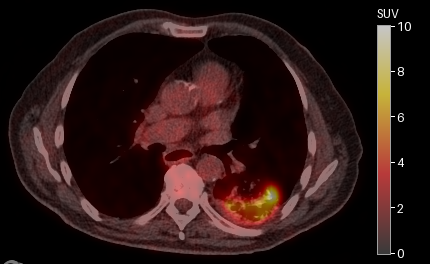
[18F]FDG PET/CT, axial slice; PET fused with CT.
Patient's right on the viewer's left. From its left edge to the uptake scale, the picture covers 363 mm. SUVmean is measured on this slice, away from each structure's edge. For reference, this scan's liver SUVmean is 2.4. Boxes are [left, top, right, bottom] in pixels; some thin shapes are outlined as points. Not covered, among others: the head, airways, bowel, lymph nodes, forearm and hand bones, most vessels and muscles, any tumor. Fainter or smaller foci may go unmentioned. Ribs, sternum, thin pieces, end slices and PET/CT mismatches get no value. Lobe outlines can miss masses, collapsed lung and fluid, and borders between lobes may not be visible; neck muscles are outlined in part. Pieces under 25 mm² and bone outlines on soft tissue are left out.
Chest.
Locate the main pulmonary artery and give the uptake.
At [196, 60, 229, 102]; SUVmean 1.5, below the liver.
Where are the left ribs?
At [285, 63, 306, 108] and [308, 132, 315, 154] and [301, 167, 310, 188] and outline 204,194 210,207 222,218 242,229 260,233 241,235 218,227 200,204 and [281, 195, 297, 219].
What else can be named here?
Left upper lobe: [210, 37, 306, 193]; SUVmean 0.4, well below the liver
Left lower lobe: [247, 170, 260, 179]
Left scapula: [306, 161, 336, 195]
Sternum: [170, 24, 207, 36]
Right deep back muscles: [145, 217, 176, 236]; SUVmean 1.0
Right upper lobe: [64, 34, 201, 210]; SUVmean 0.4, well below the liver
Vertebrae (parts of three levels): [165, 171, 190, 196] and [188, 181, 200, 213] and [177, 187, 189, 197] and [167, 194, 180, 211] and [167, 211, 196, 228] and [179, 232, 183, 239]
Right ribs: [62, 75, 75, 108] and [56, 126, 63, 146] and [60, 161, 70, 185] and [135, 193, 167, 223] and [82, 200, 101, 220]
Left deep back muscles: [187, 220, 221, 239]; SUVmean 0.9
Pulmonary artery: [145, 118, 187, 142]; SUVmean 1.9, below the liver
Aorta: [161, 80, 195, 113] and [196, 157, 221, 180]; SUVmean 1.8, below the liver
Right lower lobe: outline 148,152 160,154 167,167 160,193 152,205 133,216 113,216 100,211 123,208 131,199 139,182 137,161 146,157; SUVmean 0.6, well below the liver
Right scapula: outline 35,128 40,133 49,163 58,174 59,179 50,172 44,156 35,143
An area of increased uptake lies in the chest, left of the midline, covering [222, 184, 280, 223]; peak SUV 9.9 in this picture.